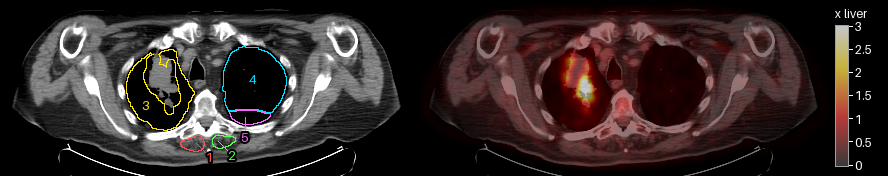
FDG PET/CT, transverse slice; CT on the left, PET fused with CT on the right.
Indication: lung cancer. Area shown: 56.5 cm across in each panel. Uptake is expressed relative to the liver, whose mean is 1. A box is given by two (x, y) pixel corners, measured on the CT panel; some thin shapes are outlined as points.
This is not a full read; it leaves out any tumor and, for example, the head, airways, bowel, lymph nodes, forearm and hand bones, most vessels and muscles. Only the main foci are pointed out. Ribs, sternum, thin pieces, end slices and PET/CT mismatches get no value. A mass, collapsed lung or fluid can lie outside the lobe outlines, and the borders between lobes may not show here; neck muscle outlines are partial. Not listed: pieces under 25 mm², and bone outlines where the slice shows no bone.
Chest.
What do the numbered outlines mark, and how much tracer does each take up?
1: right paraspinal muscles, about 0.3 x liver
2: left paraspinal muscles, about 0.3 x liver
3: upper lobe of the right lung, about 0.4 x liver
4: upper lobe of the left lung, about 0.2 x liver
5: lower lobe of the left lung
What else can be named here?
Left clavicle: (218, 22)-(236, 39); about 0.3 x liver
Right clavicle: (173, 23)-(194, 42); about 0.5 x liver
Left humerus: (327, 24)-(357, 56); about 0.2 x liver
Right humerus: (60, 26)-(86, 57); about 0.2 x liver
Left scapula: outline (328, 71) (327, 85) (315, 94) (304, 116) (290, 129) (277, 134) (278, 131) (292, 124) (306, 111) (311, 102) (318, 76) and (326, 55)-(333, 61)
Right scapula: outline (86, 73) (94, 77) (101, 103) (106, 112) (118, 126) (134, 134) (136, 136) (134, 138) (120, 132) (114, 126) (103, 110) (98, 97) (88, 90) (85, 82) and (82, 57)-(88, 65)
Sternum: (187, 23)-(197, 32) and (216, 24)-(222, 32)
Vertebrae (parts of three levels): (199, 90)-(214, 97) and (194, 97)-(216, 117) and (180, 122)-(231, 138); about 0.8 x liver
Right ribs: (149, 38)-(166, 49) and (122, 58)-(133, 72) and (118, 85)-(124, 99) and (124, 110)-(135, 124) and outline (192, 116) (194, 118) (193, 125) (176, 136) (161, 139) (152, 139) (147, 136) (148, 134) (171, 131) (186, 123)
Left ribs: (246, 36)-(263, 47) and (281, 56)-(289, 67) and (289, 77)-(295, 89) and (282, 97)-(292, 112) and outline (218, 114) (226, 120) (245, 127) (254, 127) (270, 122) (273, 124) (269, 129) (260, 132) (234, 130) (217, 120)
Focal uptake in the chest, right of the midline, next to the upper lobe of the right lung, at (159, 73)-(177, 102): peak above the display maximum of 3 x liver. Focal uptake in the chest, right of the midline, next to the upper lobe of the right lung, at (149, 57)-(157, 70): up to 1.8 x liver. Focal uptake in the chest, right of the midline, next to the upper lobe of the right lung, at (147, 72)-(152, 81): up to 1.7 x liver. Focal uptake in the chest, right of the midline, next to the upper lobe of the right lung, at (169, 64)-(172, 70): up to 1.5 x liver.